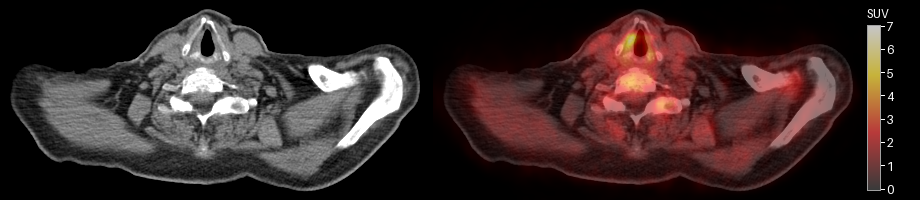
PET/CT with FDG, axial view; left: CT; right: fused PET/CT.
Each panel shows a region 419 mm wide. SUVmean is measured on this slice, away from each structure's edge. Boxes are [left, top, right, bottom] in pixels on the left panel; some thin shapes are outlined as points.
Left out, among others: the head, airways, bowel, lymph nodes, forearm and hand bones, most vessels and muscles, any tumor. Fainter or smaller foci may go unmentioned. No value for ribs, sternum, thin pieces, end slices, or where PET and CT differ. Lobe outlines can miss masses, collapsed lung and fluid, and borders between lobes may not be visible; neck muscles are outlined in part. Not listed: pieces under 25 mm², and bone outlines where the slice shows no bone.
Lower neck and top of the chest.
The left deep back muscles are at [210, 117, 244, 147], SUVmean about 1.4. Right deep back muscles, [161, 114, 192, 142], SUVmean about 1.7. The left clavicle is at [309, 66, 363, 91], SUVmean about 1.3. Left scapula, outline 380,57 389,61 400,78 399,103 372,122 352,143 339,145 379,92 372,72, SUVmean about 0.8. Vertebrae (parts of two levels), [182, 67, 237, 93] and [162, 83, 180, 90] and [170, 97, 191, 110] and outline 227,97 241,97 246,100 248,110 243,113 234,111 222,113 215,110 204,122 201,121 198,116 206,116 212,109 218,109 215,103 and [159, 106, 168, 111], SUVmean about 3.2. Left rib: [249, 99, 255, 104].
Focal uptake in the lower neck, near the midline, at [188, 33, 204, 58]: peak SUV 6.0 in this picture. There is a focus of increased uptake in the lower neck, near the midline (peak SUV 3.8 in this picture), at [215, 47, 221, 61].